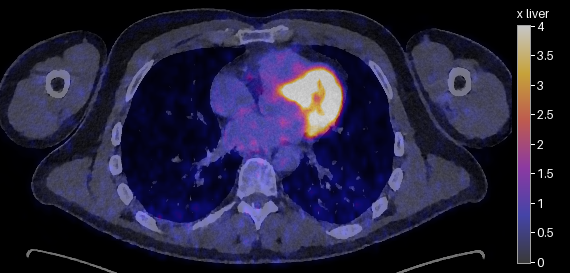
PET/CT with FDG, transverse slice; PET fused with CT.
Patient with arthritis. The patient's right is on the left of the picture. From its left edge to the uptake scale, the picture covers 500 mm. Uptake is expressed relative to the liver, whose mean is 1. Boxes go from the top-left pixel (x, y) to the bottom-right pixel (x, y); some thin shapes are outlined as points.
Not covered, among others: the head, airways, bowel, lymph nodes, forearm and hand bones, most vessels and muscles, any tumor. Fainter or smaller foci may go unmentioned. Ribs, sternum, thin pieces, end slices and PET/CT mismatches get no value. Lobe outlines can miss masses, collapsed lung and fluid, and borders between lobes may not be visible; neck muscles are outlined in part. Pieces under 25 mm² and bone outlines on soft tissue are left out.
The slice passes through the chest.
Left lower lobe at (282, 144) to (390, 223). Right lower lobe: (121, 133) to (241, 223). Right middle lobe: (121, 47) to (241, 152). Left upper lobe, (316, 46) to (393, 169), mean uptake 0.3 times the liver's. The myocardium is at outline (312, 62) (333, 65) (344, 85) (344, 103) (339, 115) (333, 124) (319, 132) (308, 132) (304, 127) (316, 122) (329, 109) (332, 85) (327, 75) (315, 72) (296, 89) (275, 90) (286, 77), mean uptake 3.8 times the liver's. Left atrium (228, 111) to (303, 147): mean uptake 0.9 times the liver's. Right atrium, (209, 68) to (254, 116), mean uptake 0.8 times the liver's. The left ventricle is at (272, 73) to (331, 126), mean uptake 3.4 times the liver's. Right ventricle (246, 48) to (311, 90): mean uptake 1.0 times the liver's. The aorta is at (275, 147) to (300, 171), mean uptake 0.8 times the liver's. Left deep back muscles (263, 214) to (314, 244): mean uptake 0.4 times the liver's. Right deep back muscles (206, 214) to (253, 244): mean uptake 0.5 times the liver's. The left humerus is at (448, 67) to (470, 95), mean uptake 0.1 times the liver's. The right humerus is at (44, 69) to (69, 98), mean uptake 0.2 times the liver's. Sternum at (237, 28) to (275, 43). Vertebra, (238, 158) to (275, 197) and outline (273, 204) (277, 209) (264, 216) (258, 229) (256, 229) (255, 221) (248, 212) (238, 211) (238, 205) (249, 207) (252, 210) (261, 210), mean uptake 0.7 times the liver's. Right ribs: (126, 60) to (153, 99) and (112, 122) to (120, 144) and (109, 156) to (120, 173) and (118, 184) to (131, 204) and (188, 201) to (234, 230) and (135, 211) to (159, 230). Left ribs: (369, 60) to (391, 96) and (394, 131) to (404, 155) and (389, 168) to (402, 189) and (372, 197) to (387, 216) and (328, 224) to (360, 238).